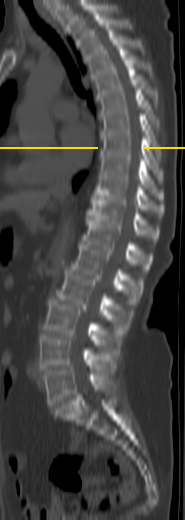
The yellow line on this side view shows where the following axial slice lies.
The slice is at T8.
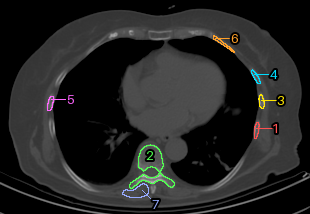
Transverse CT slice, bone window.
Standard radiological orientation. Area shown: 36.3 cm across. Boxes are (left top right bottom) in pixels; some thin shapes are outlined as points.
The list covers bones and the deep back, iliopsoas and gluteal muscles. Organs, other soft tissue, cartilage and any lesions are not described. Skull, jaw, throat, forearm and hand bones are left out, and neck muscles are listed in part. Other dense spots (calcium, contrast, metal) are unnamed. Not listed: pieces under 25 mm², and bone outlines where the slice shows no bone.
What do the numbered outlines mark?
1: left rib 7
2: T8
3: left rib 6
4: left rib 5
5: right rib 6
6: left rib 4
7: right paraspinal muscles
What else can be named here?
Part of T7: (151 184 155 192)
Left rib 8: outline 241,159 243,159 243,161 239,168 227,181 215,189 207,191 201,190 222,180
Right rib 4: (86 41 102 54)
Right rib 5: (55 71 65 86)
Right rib 7: (49 121 54 139)
Right rib 8: (63 163 98 192)
Sternum: (147 30 172 39)
Left paraspinal muscles: (157 184 184 197)